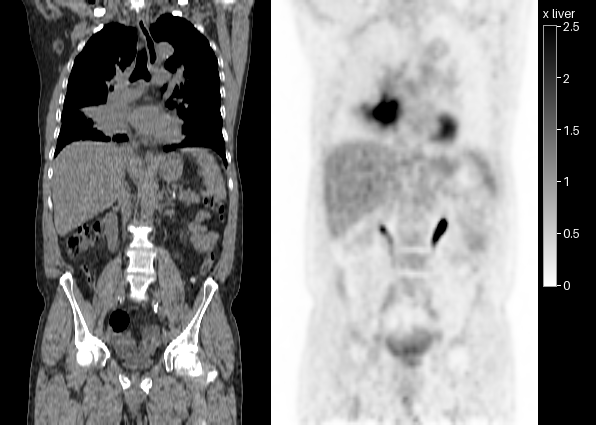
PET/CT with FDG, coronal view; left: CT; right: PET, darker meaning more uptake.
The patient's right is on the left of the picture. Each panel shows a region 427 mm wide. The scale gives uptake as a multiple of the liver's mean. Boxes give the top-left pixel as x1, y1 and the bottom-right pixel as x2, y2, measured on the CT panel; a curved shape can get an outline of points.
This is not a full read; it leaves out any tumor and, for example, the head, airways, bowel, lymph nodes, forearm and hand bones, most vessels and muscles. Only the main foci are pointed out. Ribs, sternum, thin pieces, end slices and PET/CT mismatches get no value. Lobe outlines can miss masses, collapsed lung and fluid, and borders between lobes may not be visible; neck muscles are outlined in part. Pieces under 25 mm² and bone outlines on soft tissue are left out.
The plane lies in the middle of the trunk.
Left adrenal gland at x1=163 y1=187 x2=170 y2=202. Right adrenal gland at x1=125 y1=181 x2=127 y2=186. The urinary bladder is at x1=124 y1=356 x2=152 y2=368, peak uptake 1.4 times the liver's mean. Liver, x1=52 y1=141 x2=125 y2=236 and x1=128 y1=159 x2=141 y2=177, mean uptake on this slice 1.0 times the whole liver's mean. The left lower lobe is at outline 199,122 221,122 226,165 222,156 211,146 177,146 176,149 169,149 168,152 164,149 167,144 180,144 181,141 184,141 186,134 183,133 183,128 189,131, mean uptake 0.2 times the liver's. The right lower lobe is at x1=55 y1=109 x2=110 y2=155 and x1=112 y1=134 x2=127 y2=143, mean uptake 0.3 times the liver's. Right middle lobe at x1=78 y1=106 x2=82 y2=108. The left upper lobe is at x1=150 y1=12 x2=221 y2=130, mean uptake 0.2 times the liver's. Right upper lobe x1=64 y1=22 x2=137 y2=111: mean uptake 0.4 times the liver's. Pancreas x1=179 y1=191 x2=199 y2=205: mean uptake 0.6 times the liver's. The spleen is at x1=186 y1=147 x2=226 y2=199, mean uptake 0.9 times the liver's. Stomach, x1=155 y1=153 x2=182 y2=180, mean uptake 1.0 times the liver's. The myocardium is at x1=158 y1=116 x2=183 y2=143, peak uptake 2.4 times the liver's mean. The left atrium is at x1=129 y1=106 x2=167 y2=136, mean uptake 0.8 times the liver's. The left ventricle is at x1=161 y1=122 x2=171 y2=136. The aorta is at x1=141 y1=175 x2=158 y2=218 and x1=156 y1=44 x2=172 y2=55, mean uptake 0.8 times the liver's. The left iliac artery is at x1=156 y1=309 x2=164 y2=315. Left external iliac artery: x1=165 y1=331 x2=168 y2=336. The right iliac artery is at x1=111 y1=297 x2=119 y2=308. Right external iliac or femoral artery at x1=102 y1=334 x2=105 y2=340. Left iliac vein at x1=148 y1=287 x2=159 y2=302. Left external iliac vein: x1=162 y1=334 x2=168 y2=343. Right iliac vein: x1=114 y1=278 x2=126 y2=296. Right external iliac vein: x1=105 y1=334 x2=110 y2=343. The inferior vena cava is at x1=118 y1=187 x2=129 y2=221 and x1=121 y1=144 x2=135 y2=168. The pulmonary artery is at x1=115 y1=91 x2=140 y2=102 and x1=153 y1=72 x2=168 y2=83, mean uptake 0.8 times the liver's. Left gluteus medius, x1=210 y1=294 x2=231 y2=358, mean uptake 0.3 times the liver's. The right gluteus medius is at x1=41 y1=291 x2=64 y2=355, mean uptake 0.3 times the liver's. Left gluteus minimus, x1=200 y1=312 x2=215 y2=361, mean uptake 0.3 times the liver's. The right gluteus minimus is at x1=60 y1=297 x2=72 y2=346, mean uptake 0.3 times the liver's. Left iliopsoas, x1=158 y1=250 x2=202 y2=336 and x1=189 y1=384 x2=200 y2=402, mean uptake 0.2 times the liver's. Right iliopsoas x1=74 y1=259 x2=120 y2=340 and x1=69 y1=369 x2=83 y2=390: mean uptake 0.3 times the liver's. Left ilium and acetabulum, outline 208,278 211,278 217,286 199,322 196,352 182,352 178,358 172,359 172,368 167,371 164,365 165,350 172,341 177,340 177,337 186,330 194,316 197,315 202,305 204,284, mean uptake 0.4 times the liver's. The left pubic bone is at x1=140 y1=378 x2=151 y2=393. Right ilium and acetabulum, outline 65,272 69,272 71,275 72,293 88,333 92,337 97,337 97,340 108,350 107,365 96,365 92,355 89,355 85,349 78,349 76,346 73,309 60,280, mean uptake 0.5 times the liver's. Right pubic bone at x1=120 y1=375 x2=129 y2=390. Left clavicle: x1=179 y1=0 x2=186 y2=5. Right clavicle: x1=95 y1=9 x2=103 y2=18. Left femur x1=175 y1=353 x2=204 y2=377 and x1=206 y1=372 x2=215 y2=383: mean uptake 0.2 times the liver's. Right femur at x1=76 y1=350 x2=92 y2=365. Left humerus at x1=220 y1=0 x2=235 y2=5. Vertebrae (parts of four levels) x1=131 y1=0 x2=143 y2=5 and x1=130 y1=228 x2=151 y2=246 and x1=128 y1=253 x2=155 y2=271 and x1=128 y1=275 x2=152 y2=299: mean uptake 0.8 times the liver's. Right ribs: x1=94 y1=25 x2=102 y2=33 and x1=78 y1=41 x2=83 y2=49 and x1=67 y1=62 x2=72 y2=71 and x1=62 y1=78 x2=66 y2=86 and x1=59 y1=94 x2=64 y2=102 and x1=56 y1=109 x2=60 y2=121 and x1=54 y1=128 x2=58 y2=140 and x1=49 y1=147 x2=53 y2=158 and x1=48 y1=169 x2=51 y2=177 and x1=48 y1=197 x2=51 y2=205. Left ribs: x1=172 y1=12 x2=180 y2=15 and x1=195 y1=25 x2=202 y2=33 and x1=210 y1=41 x2=215 y2=49 and x1=218 y1=59 x2=222 y2=65 and x1=219 y1=72 x2=223 y2=80 and x1=220 y1=87 x2=224 y2=96 and x1=221 y1=106 x2=224 y2=118 and x1=222 y1=131 x2=226 y2=140 and x1=226 y1=153 x2=230 y2=161 and x1=229 y1=178 x2=232 y2=186.
Increased uptake in the chest, right of the midline, next to the pulmonary artery and the right upper lobe covers x1=91 y1=91 x2=130 y2=127 (peak above 2.5 times the liver's mean, the top of the scale).
There is increased uptake outside the named organs at x1=110 y1=228 x2=113 y2=230 (peak above 2.5 times the liver's mean, the top of the scale). Uptake is also increased at x1=162 y1=219 x2=175 y2=243 (peak above 2.5 times the liver's mean, the top of the scale).